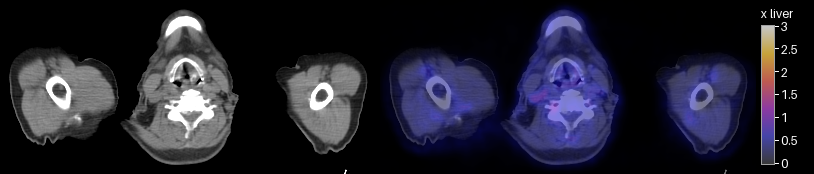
FDG PET/CT, axial slice; left: CT; right: fused PET/CT.
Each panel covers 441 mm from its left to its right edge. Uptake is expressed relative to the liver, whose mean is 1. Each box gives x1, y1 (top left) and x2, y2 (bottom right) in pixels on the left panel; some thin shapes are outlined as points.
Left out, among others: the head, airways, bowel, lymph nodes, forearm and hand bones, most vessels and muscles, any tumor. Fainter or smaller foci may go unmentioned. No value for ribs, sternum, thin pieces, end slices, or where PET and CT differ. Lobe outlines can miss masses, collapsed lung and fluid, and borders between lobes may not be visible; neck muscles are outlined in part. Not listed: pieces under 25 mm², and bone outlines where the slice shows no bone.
Level of the middle cervical spine.
[{"structure": "left paraspinal muscles (part)", "location": "x1=198 y1=128 x2=206 y2=137"}, {"structure": "right paraspinal muscles (part)", "location": "x1=166 y1=129 x2=179 y2=140"}, {"structure": "left humerus", "location": "x1=310 y1=83 x2=332 y2=109", "uptake": "about 0.3 x liver"}, {"structure": "right humerus", "location": "x1=47 y1=76 x2=70 y2=108", "uptake": "about 0.4 x liver"}, {"structure": "cervical vertebrae (parts of two levels)", "location": "x1=185 y1=90 x2=197 y2=94 and outline 199,96 205,101 209,99 210,105 215,105 211,109 212,116 198,121 186,137 186,126 178,119 169,118 172,110 165,106 170,105 171,100 178,101 181,97", "uptake": "about 0.6 x liver"}]